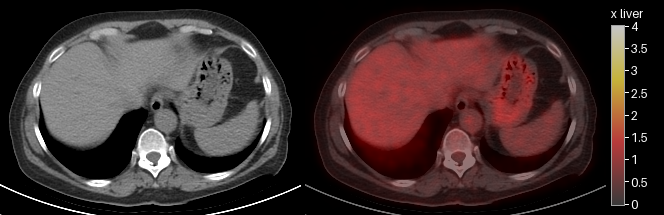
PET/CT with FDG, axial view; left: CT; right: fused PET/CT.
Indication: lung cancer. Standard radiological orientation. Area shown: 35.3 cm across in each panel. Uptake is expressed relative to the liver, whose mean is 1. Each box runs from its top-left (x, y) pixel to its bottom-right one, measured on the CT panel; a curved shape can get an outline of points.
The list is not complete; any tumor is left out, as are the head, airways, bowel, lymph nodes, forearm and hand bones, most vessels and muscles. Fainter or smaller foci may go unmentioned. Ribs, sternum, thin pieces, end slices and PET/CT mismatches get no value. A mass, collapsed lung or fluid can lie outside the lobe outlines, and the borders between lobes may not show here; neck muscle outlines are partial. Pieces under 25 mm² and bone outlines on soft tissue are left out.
Lower chest and upper abdomen.
Outlined structures:
Liver: (41, 38) to (201, 152); here 1.0 times the whole liver's mean
Left lower lobe: outline (176, 141) (193, 155) (209, 158) (238, 155) (257, 141) (240, 163) (214, 172) (201, 172) (185, 163) (175, 149)
Right lower lobe: outline (141, 114) (145, 116) (135, 136) (127, 163) (118, 173) (110, 177) (88, 177) (75, 171) (70, 164) (66, 165) (57, 156) (63, 154) (71, 163) (80, 159) (77, 164) (80, 169) (85, 161) (104, 152) (103, 143) (114, 131) (121, 138) (126, 121) and (39, 120) to (59, 155) and (67, 154) to (72, 158); mean uptake 0.4 times the liver's
Spleen: (194, 101) to (257, 155); mean uptake 0.7 times the liver's
Stomach: (175, 57) to (232, 127); mean uptake 0.9 times the liver's
Aorta: (153, 109) to (177, 132); mean uptake 0.8 times the liver's
Inferior vena cava: (124, 92) to (143, 109); mean uptake 0.8 times the liver's
Left deep back muscles: (159, 169) to (200, 188); mean uptake 0.3 times the liver's
Right deep back muscles: (112, 171) to (150, 193); mean uptake 0.3 times the liver's
Vertebrae (parts of two levels): (138, 129) to (168, 163) and (140, 160) to (169, 176); mean uptake 0.6 times the liver's
Right ribs: (49, 48) to (63, 62) and (33, 84) to (40, 97) and (35, 127) to (46, 151) and (133, 153) to (136, 160) and (87, 180) to (110, 186)
Left ribs: (242, 43) to (255, 57) and (263, 78) to (270, 94) and (260, 120) to (270, 143) and (168, 147) to (174, 158) and (205, 173) to (228, 179)